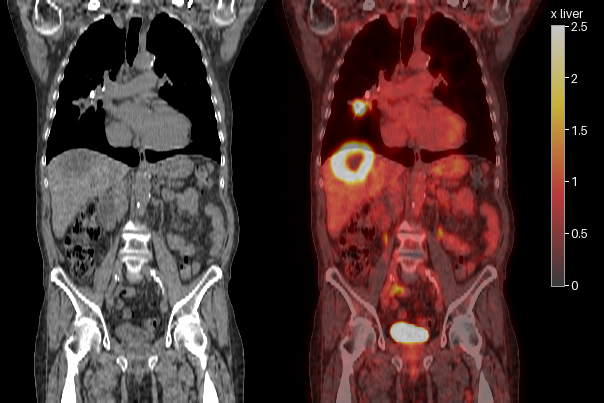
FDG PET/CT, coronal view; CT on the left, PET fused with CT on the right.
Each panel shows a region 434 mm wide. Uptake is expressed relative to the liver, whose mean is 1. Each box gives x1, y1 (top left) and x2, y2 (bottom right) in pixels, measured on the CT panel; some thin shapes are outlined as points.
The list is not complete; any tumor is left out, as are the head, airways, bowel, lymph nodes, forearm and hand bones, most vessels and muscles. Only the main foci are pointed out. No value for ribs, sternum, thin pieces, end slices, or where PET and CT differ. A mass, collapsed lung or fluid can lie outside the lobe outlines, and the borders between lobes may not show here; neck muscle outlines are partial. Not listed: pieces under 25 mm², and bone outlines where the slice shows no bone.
The plane lies in the middle of the trunk.
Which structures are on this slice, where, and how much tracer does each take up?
The bladder is at x1=116 y1=325 x2=153 y2=343, peak above the display maximum of 2.5 x liver. Liver outline 103,153 104,156 109,156 110,159 113,159 111,183 108,190 104,190 103,193 97,193 92,199 86,199 78,211 75,212 72,221 66,225 62,236 56,236 53,233 52,197 48,180 49,162 52,159 51,168 53,169 53,174 56,178 59,178 61,184 67,184 68,187 86,187 87,184 92,183 94,175 100,171 99,166 102,165 104,158 and x1=123 y1=162 x2=129 y2=174: here 1.0 times the whole liver's mean. The lower lobe of the left lung is at outline 194,141 207,141 208,144 219,147 219,161 217,158 212,158 211,155 204,155 203,152 174,152 173,155 164,155 163,158 156,158 155,161 149,161 146,158 146,150 150,150 151,153 173,153 174,150 184,150 185,147 190,147, about 0.2 x liver. Lower lobe of the right lung, outline 59,100 64,100 65,103 72,103 73,106 76,106 79,116 88,116 89,112 92,112 93,116 102,116 103,112 102,127 107,146 111,147 112,150 129,150 130,147 131,150 135,150 138,153 138,161 135,162 135,165 130,165 129,161 123,161 122,158 116,158 115,155 109,155 108,152 101,152 100,147 96,146 93,140 82,140 81,136 73,136 72,140 68,140 65,146 62,149 58,149 55,155 52,155 47,161 48,137 56,115 56,103, about 0.3 x liver. Middle lobe of the right lung: x1=59 y1=94 x2=88 y2=105 and x1=92 y1=100 x2=102 y2=115. Upper lobe of the left lung, x1=146 y1=16 x2=219 y2=146, about 0.2 x liver. The upper lobe of the right lung is at x1=59 y1=16 x2=124 y2=96, about 0.2 x liver. Pancreas: x1=160 y1=178 x2=182 y2=186. The spleen is at x1=207 y1=162 x2=212 y2=171. Stomach with its contents x1=156 y1=153 x2=192 y2=180: about 1.0 x liver. The right lobe of the thyroid is at x1=127 y1=12 x2=129 y2=18. The heart muscle is at outline 157,103 167,103 168,106 173,106 174,109 178,109 188,119 191,130 189,143 186,146 181,146 180,149 150,149 149,146 143,146 143,137 149,144 179,144 184,136 185,128 182,122 178,118 174,118 173,115 169,115 168,111 155,111, about 0.8 x liver. Left atrium, x1=115 y1=100 x2=153 y2=136, about 0.8 x liver. Right atrium, x1=106 y1=122 x2=129 y2=143, about 0.8 x liver. Left ventricle, x1=146 y1=112 x2=184 y2=143, about 0.8 x liver. Aorta x1=136 y1=175 x2=150 y2=215 and x1=134 y1=56 x2=151 y2=68: about 0.9 x liver. Left iliac artery: outline 151,269 156,269 158,272 160,280 165,287 166,299 164,299 160,284 157,280 155,280 154,277 152,277. Right iliac artery at x1=105 y1=275 x2=117 y2=299. The left iliac vein is at x1=141 y1=266 x2=151 y2=280 and x1=160 y1=297 x2=167 y2=311. Right iliac vein at x1=113 y1=259 x2=121 y2=274 and x1=106 y1=297 x2=113 y2=308. IVC, x1=112 y1=162 x2=128 y2=221 and x1=108 y1=141 x2=129 y2=146, about 0.8 x liver. Pulmonary artery x1=100 y1=72 x2=156 y2=99: about 0.8 x liver. The left gluteus medius is at x1=213 y1=281 x2=225 y2=327, about 0.3 x liver. The right gluteus medius is at x1=47 y1=287 x2=59 y2=340, about 0.3 x liver. The left gluteus minimus is at x1=201 y1=287 x2=214 y2=330, about 0.3 x liver. Right gluteus minimus x1=59 y1=287 x2=72 y2=333: about 0.3 x liver. The left iliopsoas muscle is at outline 155,237 161,237 165,249 173,259 176,274 182,287 203,275 194,290 188,293 187,296 183,296 178,302 171,302 165,284 160,277 155,252 and x1=198 y1=362 x2=201 y2=368, about 0.3 x liver. The right iliopsoas muscle is at outline 113,244 114,255 110,277 102,294 101,302 99,305 94,305 85,296 82,296 73,284 77,284 78,287 93,287 95,272 100,268 101,262, about 0.3 x liver. Left iliac bone and acetabulum, outline 217,266 221,272 221,277 210,283 200,297 200,302 196,309 199,319 198,324 181,324 178,330 170,334 171,343 170,346 166,346 168,325 174,306 180,300 188,297 192,291 195,291 198,284 206,277 209,269 216,269, about 0.3 x liver. The left ischiopubic ramus is at x1=148 y1=356 x2=156 y2=368. Right iliac bone and acetabulum outline 53,269 61,269 69,286 75,287 75,290 82,297 98,306 108,337 109,349 105,349 103,337 96,333 95,330 92,330 91,327 87,327 86,324 78,327 75,324 75,306 64,287 59,286 55,280 51,280: about 0.4 x liver. The right ischiopubic ramus is at x1=116 y1=356 x2=126 y2=371. The left clavicle is at x1=173 y1=0 x2=182 y2=5. The right clavicle is at x1=89 y1=0 x2=99 y2=8. Left femur outline 181,322 195,322 196,325 200,325 202,328 206,337 204,350 206,359 205,371 213,384 217,402 203,402 205,372 200,359 193,352 190,352 184,343 179,343 178,346 175,343 174,331: about 0.2 x liver. Right femur, x1=62 y1=325 x2=100 y2=402, about 0.3 x liver. The left humerus is at x1=214 y1=0 x2=234 y2=24, about 0.2 x liver. Right humerus, x1=34 y1=0 x2=61 y2=33, about 0.2 x liver. Vertebrae (parts of four levels), x1=133 y1=0 x2=137 y2=2 and x1=126 y1=222 x2=137 y2=230 and x1=122 y1=234 x2=149 y2=252 and x1=124 y1=256 x2=145 y2=274, about 0.6 x liver. Right ribs: x1=94 y1=16 x2=103 y2=21 and x1=80 y1=28 x2=86 y2=33 and x1=70 y1=44 x2=74 y2=49 and x1=63 y1=59 x2=68 y2=65 and x1=58 y1=75 x2=63 y2=80 and x1=53 y1=91 x2=58 y2=99 and x1=50 y1=109 x2=55 y2=118 and x1=45 y1=128 x2=49 y2=140 and x1=42 y1=156 x2=45 y2=165 and x1=45 y1=178 x2=47 y2=186. Left ribs: x1=170 y1=16 x2=176 y2=18 and x1=184 y1=25 x2=190 y2=30 and x1=202 y1=59 x2=206 y2=65 and x1=207 y1=78 x2=211 y2=83 and x1=212 y1=97 x2=215 y2=102 and x1=215 y1=112 x2=220 y2=121 and x1=219 y1=131 x2=222 y2=140 and x1=220 y1=156 x2=224 y2=165 and x1=220 y1=178 x2=223 y2=186.
Increased uptake in the chest, right of the midline, next to the lower lobe of the right lung covers x1=56 y1=141 x2=97 y2=180 (peak above the display maximum of 2.5 x liver). There is a focus of increased uptake in the chest, right of the midline, next to the lower lobe of the right lung and the middle lobe of the right lung (peak above the display maximum of 2.5 x liver), at x1=77 y1=100 x2=93 y2=115.